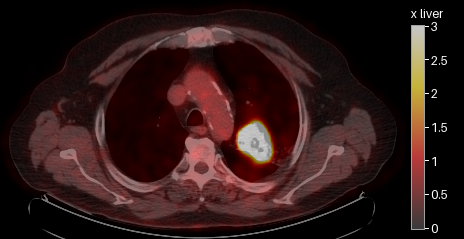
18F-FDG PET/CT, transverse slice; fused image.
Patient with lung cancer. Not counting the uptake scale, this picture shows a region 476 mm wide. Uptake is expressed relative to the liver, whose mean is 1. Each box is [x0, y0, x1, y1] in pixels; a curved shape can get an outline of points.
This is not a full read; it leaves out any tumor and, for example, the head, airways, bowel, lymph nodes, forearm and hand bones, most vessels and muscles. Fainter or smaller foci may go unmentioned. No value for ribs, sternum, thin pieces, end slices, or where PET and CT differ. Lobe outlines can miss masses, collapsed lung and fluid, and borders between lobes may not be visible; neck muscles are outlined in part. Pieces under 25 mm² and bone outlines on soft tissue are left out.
Thoracic level.
Left upper lobe, [214, 43, 297, 180], mean uptake 0.3 times the liver's. The right upper lobe is at [105, 50, 187, 181], mean uptake 0.2 times the liver's. Aorta, [185, 71, 233, 140], mean uptake 0.8 times the liver's. Left deep back muscles, [205, 181, 233, 201], mean uptake 0.4 times the liver's. Right deep back muscles, [168, 181, 196, 202], mean uptake 0.3 times the liver's. The left scapula is at outline 331,145 342,147 342,152 332,155 318,175 298,187 290,203 275,200 317,173 323,166. The right scapula is at outline 68,149 75,151 79,164 88,176 108,190 132,200 115,203 113,194 87,178 72,158 64,158 60,155 62,151. Sternum at [183, 27, 214, 47]. Vertebrae (parts of two levels) at [198, 138, 212, 148] and [175, 141, 227, 186]. The right ribs are at [96, 111, 104, 145] and [181, 154, 187, 166] and outline 113,168 131,181 155,187 148,191 131,189 113,176 111,172. Left ribs: outline 296,89 304,107 306,125 300,151 291,165 292,153 300,130 300,110 and [216, 155, 235, 181] and [237, 178, 270, 191].
There is a focus of increased uptake in the left lung field, in or next to the left upper lobe (peak over 3 x liver, where the scale ends), at [237, 119, 273, 163].